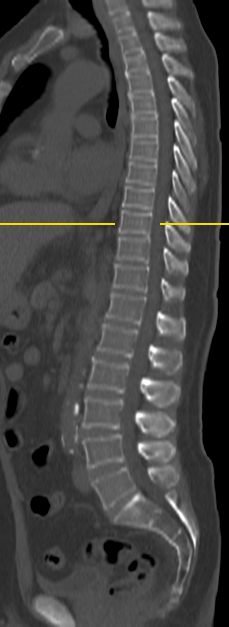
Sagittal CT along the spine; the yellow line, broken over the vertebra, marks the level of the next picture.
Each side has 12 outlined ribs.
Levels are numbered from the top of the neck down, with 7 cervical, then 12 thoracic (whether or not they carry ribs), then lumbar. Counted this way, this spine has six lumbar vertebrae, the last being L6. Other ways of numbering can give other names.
The slice is at T10.
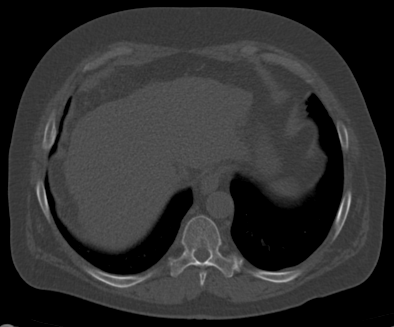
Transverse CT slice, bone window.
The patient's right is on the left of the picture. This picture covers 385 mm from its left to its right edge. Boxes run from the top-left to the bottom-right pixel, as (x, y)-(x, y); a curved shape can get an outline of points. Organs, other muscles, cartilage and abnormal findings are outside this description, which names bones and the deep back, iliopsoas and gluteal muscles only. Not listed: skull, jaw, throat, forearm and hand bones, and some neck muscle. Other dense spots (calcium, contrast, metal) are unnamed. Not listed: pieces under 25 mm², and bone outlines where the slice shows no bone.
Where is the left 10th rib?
At (248, 270)-(298, 282) and (230, 255)-(241, 270).
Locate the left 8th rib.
At (338, 123)-(347, 151).
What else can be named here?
Left deep back muscles: (207, 272)-(258, 299)
Right deep back muscles: (144, 270)-(198, 300)
T10 vertebra: (170, 215)-(233, 277)
Part of T9: (199, 270)-(206, 283)
Right 9th rib: (37, 181)-(49, 222)
Left 9th rib: outline (348, 192) (350, 197) (346, 217) (340, 231) (331, 242) (336, 231) (336, 216) (341, 208) (342, 199)
Right 8th rib: (44, 118)-(55, 149)
Right 10th rib: (88, 270)-(152, 286)